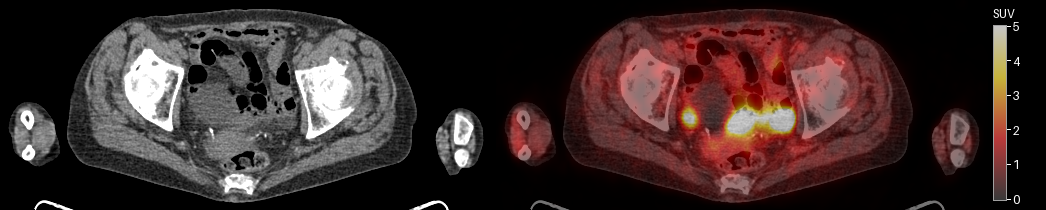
PET/CT with FDG, axial slice; left: CT; right: fused PET/CT.
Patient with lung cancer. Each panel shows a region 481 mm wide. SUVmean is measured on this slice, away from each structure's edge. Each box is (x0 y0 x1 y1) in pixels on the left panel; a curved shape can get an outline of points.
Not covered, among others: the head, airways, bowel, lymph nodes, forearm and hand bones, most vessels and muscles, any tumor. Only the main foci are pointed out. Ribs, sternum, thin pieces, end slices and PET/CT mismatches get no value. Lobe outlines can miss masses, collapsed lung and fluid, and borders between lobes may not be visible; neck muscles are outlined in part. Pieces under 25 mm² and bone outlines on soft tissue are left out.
Pelvis.
The urinary bladder is at (200 106 211 121). Left external iliac or femoral artery: (301 42 312 53). Right external iliac or femoral artery: (170 40 181 50). Left external iliac or femoral vein: (293 53 301 64). Right external iliac or femoral vein at (179 49 187 58). The left gluteus maximus is at outline 385,116 391,117 391,130 374,149 321,165 286,181 271,182 273,174 285,166 324,146 366,133, SUVmean about 0.8. Right gluteus maximus, outline 94,113 164,146 203,171 207,182 195,181 160,162 102,144 93,132, SUVmean about 0.7. Left gluteus medius, (359 71 387 128), SUVmean about 0.7. Right gluteus medius, (91 51 118 118), SUVmean about 0.9. Left gluteus minimus: (352 60 372 121). Right gluteus minimus, outline 119,48 121,61 118,73 124,95 135,115 125,112 116,102 111,88 108,71 111,59, SUVmean about 0.8. Left iliopsoas, (301 36 344 65), SUVmean about 0.9. The right iliopsoas is at (136 28 178 62), SUVmean about 0.9. Left hip bone around the acetabulum, (296 57 351 138), SUVmean about 0.7. Right ilium and acetabulum, (127 49 183 130), SUVmean about 0.8. The coccyx or lowest sacrum is at (224 174 254 192), SUVmean about 0.6. Left femur (319 76 353 108): SUVmean about 0.5.
On PET there is increased uptake at (187 111 198 124), in or next to the urinary bladder (peak over SUV 5, where the scale ends).
There is also increased uptake at (231 107 298 134) (peak over SUV 5, where the scale ends).